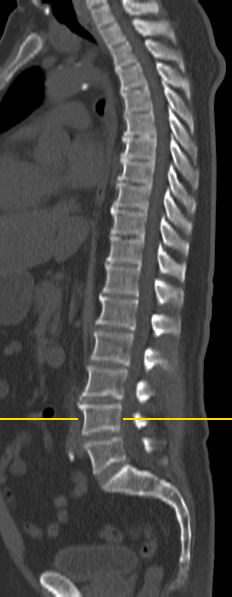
The yellow line on this side view shows where the following axial slice lies.
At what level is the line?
Level: L4.
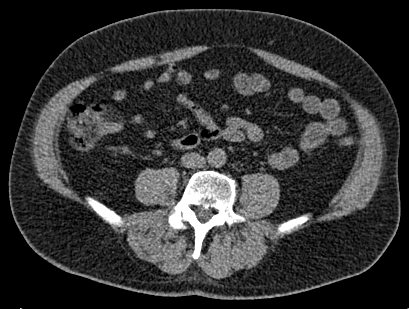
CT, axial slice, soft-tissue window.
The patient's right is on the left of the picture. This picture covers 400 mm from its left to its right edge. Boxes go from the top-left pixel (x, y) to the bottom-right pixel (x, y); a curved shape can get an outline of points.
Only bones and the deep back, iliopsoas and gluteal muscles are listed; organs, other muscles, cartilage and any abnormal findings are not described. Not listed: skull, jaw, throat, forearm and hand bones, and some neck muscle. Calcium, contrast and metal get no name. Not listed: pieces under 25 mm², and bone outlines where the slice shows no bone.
Labeled structures:
L4 vertebra: (176, 171) to (243, 258)
Left ilium: (278, 214) to (308, 232)
Right ilium: outline (88, 196) (100, 202) (108, 210) (114, 211) (120, 216) (123, 223) (118, 226) (102, 218) (88, 204) (85, 198)
Left deep back muscles: (204, 227) to (268, 277)
Right deep back muscles: (130, 219) to (192, 270)
Left psoas: (241, 173) to (277, 215)
Right psoas: (138, 168) to (178, 203)